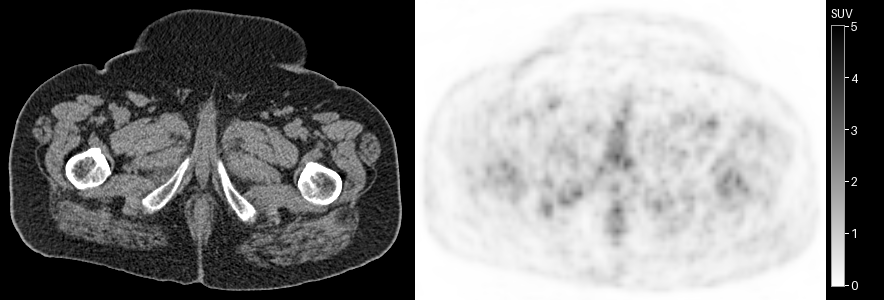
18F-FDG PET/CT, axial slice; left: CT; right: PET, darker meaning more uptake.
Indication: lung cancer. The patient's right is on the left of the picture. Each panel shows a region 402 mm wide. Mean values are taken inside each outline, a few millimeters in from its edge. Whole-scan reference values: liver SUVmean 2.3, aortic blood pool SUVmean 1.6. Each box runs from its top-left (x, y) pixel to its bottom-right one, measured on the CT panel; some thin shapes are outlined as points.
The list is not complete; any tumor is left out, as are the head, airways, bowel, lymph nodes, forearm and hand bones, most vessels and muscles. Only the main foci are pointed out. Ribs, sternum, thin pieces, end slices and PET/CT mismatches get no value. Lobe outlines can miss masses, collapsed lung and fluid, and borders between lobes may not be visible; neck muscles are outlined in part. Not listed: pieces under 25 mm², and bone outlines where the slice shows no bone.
The slice passes through the pelvis.
[{"structure": "left gluteus maximus", "location": "(244, 214) to (351, 264)", "uptake": "SUVmean 0.5"}, {"structure": "right gluteus maximus", "location": "(55, 200) to (164, 247)", "uptake": "SUVmean 0.4"}, {"structure": "left inferior pubic (ischiopubic) ramus and ischium", "location": "outline (218, 161) (223, 164) (234, 190) (254, 208) (254, 216) (242, 219) (228, 202) (218, 171)", "uptake": "SUVmean 1.4"}, {"structure": "right inferior pubic (ischiopubic) ramus and ischium", "location": "outline (187, 158) (186, 170) (171, 197) (157, 210) (147, 210) (142, 200) (166, 183)", "uptake": "SUVmean 1.8"}, {"structure": "left femur", "location": "(297, 162) to (341, 204)", "uptake": "SUVmean 1.5"}, {"structure": "right femur", "location": "(66, 147) to (110, 188)", "uptake": "SUVmean 1.3"}]